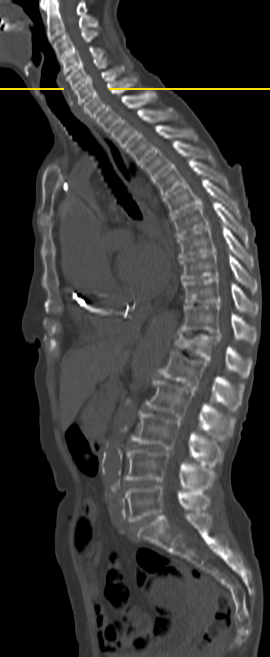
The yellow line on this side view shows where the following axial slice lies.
The slice is at C6.
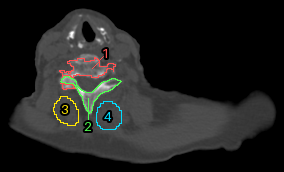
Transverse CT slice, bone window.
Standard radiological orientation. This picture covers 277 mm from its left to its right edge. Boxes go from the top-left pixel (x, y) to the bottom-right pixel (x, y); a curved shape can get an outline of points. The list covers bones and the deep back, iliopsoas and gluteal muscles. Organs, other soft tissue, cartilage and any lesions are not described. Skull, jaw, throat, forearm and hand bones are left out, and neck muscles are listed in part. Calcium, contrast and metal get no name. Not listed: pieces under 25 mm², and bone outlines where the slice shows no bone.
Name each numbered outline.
1: C6 vertebra
2: C7 vertebra
3: right deep back muscles (part)
4: left deep back muscles (part)
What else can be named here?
Part of C5: (80, 53) to (95, 57)